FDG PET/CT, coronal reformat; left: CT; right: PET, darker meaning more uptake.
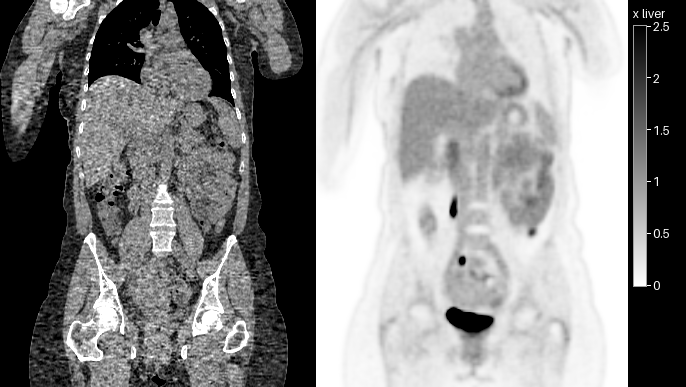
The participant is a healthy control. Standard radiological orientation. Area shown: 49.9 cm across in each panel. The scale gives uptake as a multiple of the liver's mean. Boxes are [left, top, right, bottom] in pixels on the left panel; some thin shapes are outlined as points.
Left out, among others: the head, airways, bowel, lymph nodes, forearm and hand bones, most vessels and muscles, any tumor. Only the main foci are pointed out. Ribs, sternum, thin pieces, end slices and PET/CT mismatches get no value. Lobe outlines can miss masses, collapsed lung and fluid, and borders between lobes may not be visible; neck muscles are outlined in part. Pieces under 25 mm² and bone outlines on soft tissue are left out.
The plane lies in the middle of the trunk.
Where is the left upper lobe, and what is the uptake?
At [168, 0, 230, 88]; mean uptake 0.3 times the liver's.
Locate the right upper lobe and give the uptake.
At [90, 0, 158, 61]; mean uptake 0.2 times the liver's.
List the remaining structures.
Left gluteus medius: [223, 245, 250, 317]; mean uptake 0.3 times the liver's
Right middle lobe: [88, 53, 143, 78]; mean uptake 0.3 times the liver's
Right ribs: [116, 0, 121, 5] and [99, 16, 104, 22] and [90, 37, 93, 43] and [86, 53, 89, 59] and [84, 67, 88, 74] and [83, 84, 87, 90] and [82, 100, 84, 109] and [79, 123, 82, 132] and [76, 147, 79, 156]
Spleen: [208, 98, 240, 149]; mean uptake 0.8 times the liver's
Left ventricle: [172, 66, 204, 94]; mean uptake 0.9 times the liver's
Left femur: [223, 320, 248, 352] and [201, 311, 223, 329]; mean uptake 0.3 times the liver's
Left gluteus maximus: [229, 365, 243, 386]; mean uptake 0.2 times the liver's
Vertebrae (parts of three levels): [154, 185, 172, 203] and [150, 208, 174, 225] and [150, 232, 174, 251]; mean uptake 0.6 times the liver's
Right iliopsoas: [96, 210, 144, 283]; mean uptake 0.2 times the liver's
Right atrium: [141, 64, 167, 93]; mean uptake 0.8 times the liver's
Right humerus: [50, 0, 67, 14]; mean uptake 0.3 times the liver's
Liver: [80, 76, 181, 188]; here 1.0 times the whole liver's mean
Pulmonary artery: [157, 31, 181, 44]; mean uptake 0.9 times the liver's
Right gluteus minimus: outline 93,265 95,265 97,271 98,294 91,308 81,319 77,320 77,315 82,311 89,294; mean uptake 0.3 times the liver's
Right inferior pubic (ischiopubic) ramus: [130, 346, 135, 358]
Right lower lobe: outline 113,70 125,72 133,78 139,79 139,84 120,75 101,75 88,84 91,76 98,73 112,72
Left iliopsoas: outline 179,198 184,202 187,213 201,236 199,260 205,261 218,248 221,246 223,248 222,256 215,265 215,269 205,278 200,275 196,265 188,257 180,238 176,217; mean uptake 0.2 times the liver's
Right ilium and acetabulum: outline 91,232 95,236 95,251 102,269 115,287 121,314 123,315 123,333 120,332 111,311 105,308 94,308 94,302 100,294 99,273 93,252 84,241 85,237; mean uptake 0.5 times the liver's
Left ilium and acetabulum: outline 230,235 234,236 235,241 231,245 227,257 222,262 217,276 217,300 222,306 222,311 219,314 208,314 204,317 203,321 209,329 204,333 193,336 192,324 197,305 202,297 202,284 204,279 210,276 218,267 224,256 227,239; mean uptake 0.5 times the liver's
Left gluteus minimus: [218, 273, 232, 317]; mean uptake 0.3 times the liver's
Right scapula: [62, 0, 89, 20]; mean uptake 0.6 times the liver's
Pancreas: [180, 125, 205, 146]; mean uptake 0.8 times the liver's
Inferior vena cava: [142, 144, 154, 198]; mean uptake 0.8 times the liver's
Stomach: [180, 104, 206, 128]; mean uptake 0.7 times the liver's
Right iliac vein: outline 145,233 149,237 149,245 140,258 135,272 129,276 127,273 136,257 141,237; mean uptake 0.8 times the liver's
Left lower lobe: [210, 85, 233, 105]
Left atrium: [155, 53, 168, 69] and [169, 63, 182, 77]
Right gluteus medius: [65, 245, 93, 321]; mean uptake 0.3 times the liver's
Left scapula: [236, 0, 244, 2]
Right femur: [66, 306, 117, 361]; mean uptake 0.3 times the liver's
Left ribs: [209, 7, 215, 14] and [219, 22, 223, 28] and [223, 37, 228, 46] and [227, 54, 231, 62] and [230, 72, 232, 80] and [230, 88, 234, 97] and [236, 108, 240, 118] and [242, 133, 245, 141] and [239, 161, 243, 171]
Portal and splenic vein: [127, 129, 140, 135]
Aorta: [161, 132, 174, 181] and [161, 16, 177, 28]; mean uptake 0.9 times the liver's
Left inferior pubic (ischiopubic) ramus and ischium: [180, 344, 187, 358]
Left iliac vein: [171, 239, 194, 278]; mean uptake 0.8 times the liver's
Myocardium: outline 186,63 199,64 209,73 211,79 210,88 208,93 199,99 180,99 174,96 171,91 171,81 181,94 198,94 204,88 204,75 193,66 185,66; mean uptake 1.0 times the liver's
Further areas of uptake in the abdomen or pelvis: [130, 308, 176, 332], [133, 199, 140, 216] and [143, 257, 148, 264]; highest among them: peak over 2.5 x liver, where the scale ends.